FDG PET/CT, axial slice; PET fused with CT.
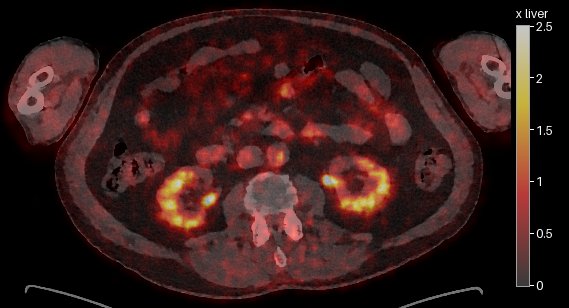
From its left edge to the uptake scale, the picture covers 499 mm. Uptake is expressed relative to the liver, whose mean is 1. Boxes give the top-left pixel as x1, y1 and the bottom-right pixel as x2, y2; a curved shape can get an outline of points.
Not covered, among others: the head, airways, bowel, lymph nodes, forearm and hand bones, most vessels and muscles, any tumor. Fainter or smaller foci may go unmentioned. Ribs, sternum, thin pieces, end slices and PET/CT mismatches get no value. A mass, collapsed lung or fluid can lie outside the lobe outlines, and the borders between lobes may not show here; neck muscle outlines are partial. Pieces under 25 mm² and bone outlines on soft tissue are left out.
Abdominal level.
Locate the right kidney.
At x1=157 y1=166 x2=211 y2=225.
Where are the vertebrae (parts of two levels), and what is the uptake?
At x1=245 y1=172 x2=302 y2=245 and x1=287 y1=224 x2=293 y2=239 and x1=262 y1=228 x2=269 y2=240 and x1=274 y1=248 x2=286 y2=265; mean uptake 0.2 times the liver's.
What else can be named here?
Right psoas: x1=223 y1=186 x2=242 y2=227; mean uptake 0.3 times the liver's
Left deep back muscles: x1=288 y1=229 x2=363 y2=277; mean uptake 0.2 times the liver's
Left kidney: x1=329 y1=156 x2=389 y2=210
Aorta: x1=268 y1=143 x2=290 y2=165; mean uptake 0.8 times the liver's
Left psoas: x1=296 y1=177 x2=322 y2=214; mean uptake 0.2 times the liver's
Inferior vena cava: x1=237 y1=145 x2=262 y2=167; mean uptake 0.6 times the liver's
Right deep back muscles: x1=193 y1=241 x2=273 y2=283; mean uptake 0.3 times the liver's
Increased uptake in or close to the left kidney lies at x1=323 y1=175 x2=336 y2=184 and x1=379 y1=183 x2=385 y2=191; highest among them: peak above 2.5 times the liver's mean, the top of the scale. On PET there is increased uptake at x1=167 y1=202 x2=173 y2=207, x1=173 y1=180 x2=181 y2=188 and x1=203 y1=195 x2=213 y2=204, in or next to the right kidney (brightest of these: peak above 2.5 times the liver's mean, the top of the scale).